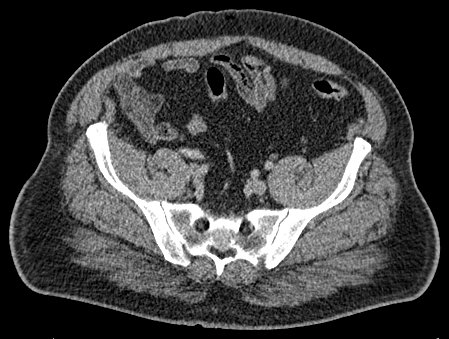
Axial CT, soft-tissue window.
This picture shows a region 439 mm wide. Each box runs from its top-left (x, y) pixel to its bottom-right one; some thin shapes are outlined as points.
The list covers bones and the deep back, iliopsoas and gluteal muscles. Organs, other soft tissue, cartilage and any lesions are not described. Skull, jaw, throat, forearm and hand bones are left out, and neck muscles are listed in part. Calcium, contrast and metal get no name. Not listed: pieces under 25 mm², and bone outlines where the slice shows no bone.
Pelvis.
Anatomy:
- Left ilium: outline (356, 138) (364, 139) (369, 144) (369, 151) (358, 164) (354, 183) (346, 197) (308, 220) (283, 259) (270, 268) (265, 266) (268, 250) (290, 209) (317, 204) (341, 182) (355, 157)
- Right ilium: outline (99, 121) (107, 124) (110, 160) (118, 175) (144, 198) (164, 201) (161, 207) (164, 218) (178, 239) (186, 265) (165, 259) (141, 207) (111, 185) (99, 168) (87, 135) (88, 127)
- Sacrum: (164, 204) to (284, 274)
- Left deep back muscles: (227, 261) to (252, 283)
- Right deep back muscles: (188, 256) to (213, 280)
- Left gluteus maximus: (262, 247) to (383, 303)
- Right gluteus maximus: (67, 229) to (175, 294)
- Left gluteus medius: outline (378, 163) (389, 170) (395, 186) (394, 202) (387, 213) (384, 228) (371, 231) (358, 242) (310, 259) (301, 257) (296, 250) (302, 238) (331, 216) (352, 206) (364, 194) (371, 167)
- Right gluteus medius: (62, 155) to (152, 245)
- Left gluteus minimus: outline (364, 163) (367, 163) (366, 177) (357, 197) (338, 211) (331, 211) (350, 194) (359, 169)
- Right gluteus minimus: outline (88, 150) (92, 152) (96, 165) (107, 183) (118, 194) (107, 191) (96, 182) (88, 160)
- Left iliopsoas: (268, 139) to (354, 206)
- Right iliopsoas: (108, 135) to (186, 198)